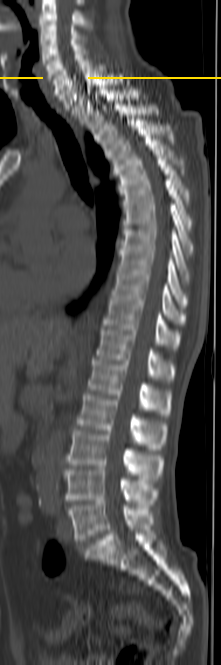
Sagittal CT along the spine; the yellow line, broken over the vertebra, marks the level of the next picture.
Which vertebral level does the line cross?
The line runs through the body of C6.
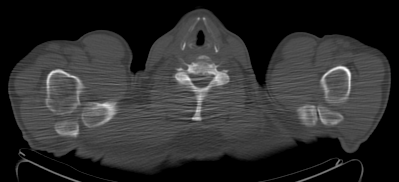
Axial CT, bone window.
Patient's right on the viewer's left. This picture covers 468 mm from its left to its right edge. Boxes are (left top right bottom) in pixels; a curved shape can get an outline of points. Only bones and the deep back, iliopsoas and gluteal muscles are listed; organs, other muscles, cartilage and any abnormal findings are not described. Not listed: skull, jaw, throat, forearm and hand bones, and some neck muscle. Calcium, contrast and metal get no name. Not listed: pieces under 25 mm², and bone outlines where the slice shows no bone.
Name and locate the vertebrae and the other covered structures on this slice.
[{"structure": "part of C5", "location": "(199 56 207 58)"}, {"structure": "C6 vertebra", "location": "(183 63 227 80)"}, {"structure": "part of C7", "location": "outline 178,72 184,73 197,88 204,88 219,77 228,78 227,82 215,83 200,96 199,120 192,118 198,103 197,94 175,79 174,75"}, {"structure": "left clavicle", "location": "(298 105 317 124)"}, {"structure": "right clavicle", "location": "(82 100 116 126)"}, {"structure": "left humerus", "location": "(320 65 350 105)"}, {"structure": "right humerus", "location": "(46 68 84 116)"}, {"structure": "left scapula", "location": "(316 101 342 124)"}, {"structure": "right scapula", "location": "(55 106 83 136)"}, {"structure": "left deep back muscles (part)", "location": "(206 98 224 121)"}, {"structure": "right deep back muscles (part)", "location": "(168 95 190 123)"}]